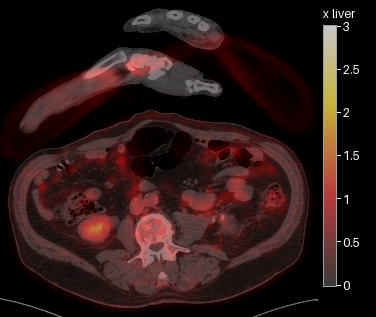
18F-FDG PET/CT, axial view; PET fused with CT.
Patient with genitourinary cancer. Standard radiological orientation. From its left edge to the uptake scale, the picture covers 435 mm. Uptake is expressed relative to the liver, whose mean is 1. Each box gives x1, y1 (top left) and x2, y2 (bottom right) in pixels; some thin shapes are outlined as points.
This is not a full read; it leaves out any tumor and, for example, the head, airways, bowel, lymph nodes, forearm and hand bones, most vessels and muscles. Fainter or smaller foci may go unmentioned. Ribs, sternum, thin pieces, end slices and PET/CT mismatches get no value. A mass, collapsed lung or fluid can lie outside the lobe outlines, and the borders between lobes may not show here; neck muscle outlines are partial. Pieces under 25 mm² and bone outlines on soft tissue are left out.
Abdominal level.
Left kidney: x1=219 y1=214 x2=237 y2=233. The right kidney is at x1=77 y1=216 x2=109 y2=242, mean uptake 1.1 times the liver's. The aorta is at x1=143 y1=193 x2=158 y2=207, mean uptake 0.7 times the liver's. The inferior vena cava is at x1=129 y1=197 x2=143 y2=215, mean uptake 0.9 times the liver's. The left deep back muscles are at x1=167 y1=253 x2=216 y2=288, mean uptake 0.2 times the liver's. Right deep back muscles x1=106 y1=263 x2=158 y2=293: mean uptake 0.3 times the liver's. Left psoas, x1=176 y1=213 x2=205 y2=244, mean uptake 0.2 times the liver's. Right psoas x1=117 y1=219 x2=135 y2=251: mean uptake 0.3 times the liver's. Vertebrae (parts of two levels), x1=136 y1=213 x2=188 y2=266 and x1=162 y1=253 x2=170 y2=260 and x1=149 y1=256 x2=153 y2=262 and x1=159 y1=272 x2=165 y2=277, mean uptake 0.8 times the liver's.